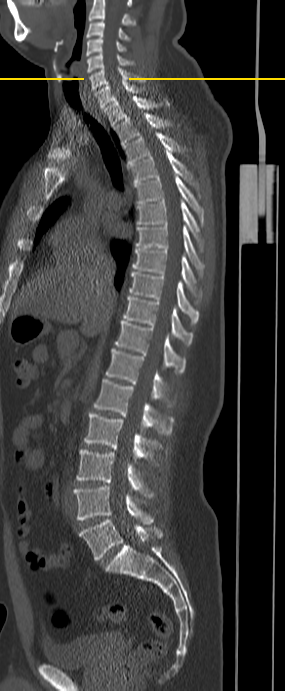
Sagittal CT along the spine; the yellow line, broken over the vertebra, marks the level of the next picture.
The line crosses the C6 vertebral body.
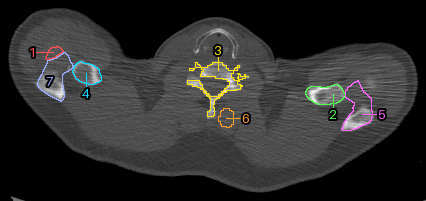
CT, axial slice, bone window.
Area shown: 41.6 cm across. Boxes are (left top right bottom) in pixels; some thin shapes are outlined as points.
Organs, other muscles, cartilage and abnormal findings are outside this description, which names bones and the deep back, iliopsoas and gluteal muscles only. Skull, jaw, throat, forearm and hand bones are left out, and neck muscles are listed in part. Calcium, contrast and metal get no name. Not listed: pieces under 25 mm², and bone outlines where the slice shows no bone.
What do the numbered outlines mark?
1: right humerus
2: left clavicle
3: C6
4: right clavicle
5: left scapula
6: left paraspinal muscles (part)
7: right scapula
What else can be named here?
Left humerus: (359 75 379 97)
Right paraspinal muscles (part): (180 104 199 123)